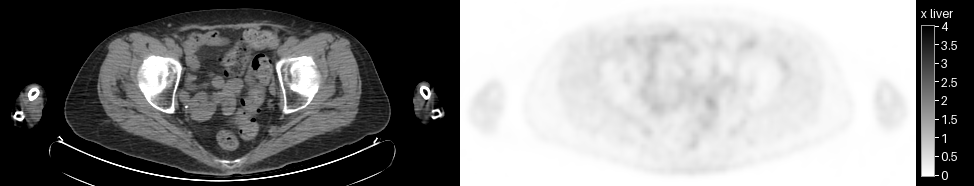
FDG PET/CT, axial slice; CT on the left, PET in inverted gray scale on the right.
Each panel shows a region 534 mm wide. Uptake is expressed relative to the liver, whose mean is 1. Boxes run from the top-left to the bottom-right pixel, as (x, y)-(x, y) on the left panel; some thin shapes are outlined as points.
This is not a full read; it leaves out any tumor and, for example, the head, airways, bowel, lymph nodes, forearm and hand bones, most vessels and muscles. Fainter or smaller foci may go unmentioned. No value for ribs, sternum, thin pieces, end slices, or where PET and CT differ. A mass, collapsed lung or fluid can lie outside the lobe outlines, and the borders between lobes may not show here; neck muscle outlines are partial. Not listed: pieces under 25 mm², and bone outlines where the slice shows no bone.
Pelvic level.
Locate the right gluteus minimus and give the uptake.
Outline (125, 54) (128, 74) (145, 99) (144, 103) (131, 96) (121, 84) (120, 66); mean uptake 0.5 times the liver's.
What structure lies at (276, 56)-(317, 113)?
Left ilium and acetabulum, mean uptake 0.2 times the liver's.
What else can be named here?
Left iliopsoas: (285, 36)-(325, 56); mean uptake 0.4 times the liver's
Right gluteus maximus: outline (108, 106) (126, 109) (150, 119) (194, 144) (211, 162) (204, 163) (185, 152) (120, 127) (109, 116); mean uptake 0.3 times the liver's
Left femur: (293, 67)-(314, 88)
Right iliopsoas: (133, 36)-(172, 56); mean uptake 0.5 times the liver's
Left gluteus maximus: outline (354, 101) (355, 114) (348, 123) (317, 133) (274, 155) (262, 159) (254, 157) (264, 143) (308, 118) (334, 111); mean uptake 0.3 times the liver's
Coccyx or lowest sacrum: (217, 159)-(242, 167)
Left gluteus medius: (326, 51)-(356, 108); mean uptake 0.3 times the liver's
Right femur: (146, 69)-(159, 82)
Left external iliac or femoral vein: (277, 45)-(287, 56)
Right external iliac or femoral vein: (172, 46)-(181, 56)
Right ilium and acetabulum: (140, 56)-(180, 112); mean uptake 0.3 times the liver's
Right gluteus medius: (99, 52)-(126, 105); mean uptake 0.4 times the liver's
Left external iliac or femoral artery: (285, 37)-(297, 46)
Left gluteus minimus: (315, 52)-(337, 103); mean uptake 0.4 times the liver's
Right external iliac or femoral artery: (166, 39)-(174, 47)